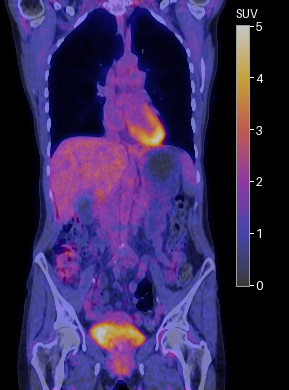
18F-FDG PET/CT, coronal view; PET fused with CT.
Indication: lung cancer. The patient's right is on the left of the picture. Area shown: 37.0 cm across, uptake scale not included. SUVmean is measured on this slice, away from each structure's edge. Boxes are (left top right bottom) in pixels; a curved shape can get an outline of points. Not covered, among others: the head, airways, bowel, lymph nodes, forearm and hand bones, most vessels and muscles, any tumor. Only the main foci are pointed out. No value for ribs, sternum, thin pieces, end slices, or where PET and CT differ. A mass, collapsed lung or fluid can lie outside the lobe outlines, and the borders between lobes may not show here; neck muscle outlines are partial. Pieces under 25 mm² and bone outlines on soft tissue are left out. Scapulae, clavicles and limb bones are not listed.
The plane lies in the middle of the trunk.
| Structure | Location | Uptake |
|---|---|---|
| gallbladder | (77 201 93 222) | SUVmean 0.9 |
| liver | (51 135 127 222) | SUVmean 2.2 |
| left lower lobe | (163 109 193 160) | SUVmean 0.3 |
| right lower lobe | (48 90 103 153) | SUVmean 0.3 |
| right middle lobe | (75 90 104 115) | SUVmean 0.4 |
| left upper lobe | (131 9 190 121) | SUVmean 0.3 |
| right upper lobe | (48 9 115 91) | SUVmean 0.3 |
| pancreas | (138 189 148 203) and (103 204 109 216) | SUVmean 1.8 |
| spleen | (181 154 194 194) | SUVmean 1.4 |
| stomach | (133 144 182 237) | SUVmean 1.0; in or next to it: peak SUV 4.9 in this picture |
| myocardium | outline 145,107 153,107 158,112 160,121 165,129 164,138 155,143 137,140 132,136 128,128 128,122 130,122 137,134 145,139 154,139 160,134 154,114 | peak SUV 4.9 in this picture |
| left atrium | (117 96 143 121) | SUVmean 1.9 |
| right atrium | (103 101 123 130) | SUVmean 1.8 |
| left ventricle | (131 109 159 138) | SUVmean 2.7 |
| aorta | (119 167 135 243) and (118 54 137 70) | SUVmean 1.9 |
| left iliac or femoral artery | (126 246 137 260) and (156 296 159 303) | - |
| right iliac or femoral artery | (107 246 121 265) and (87 291 92 297) | - |
| left iliac or femoral vein | (119 253 132 267) and (155 304 161 316) | - |
| right iliac or femoral vein | (83 300 88 310) | - |
| inferior vena cava | (105 184 116 209) and (105 131 118 143) | SUVmean 1.9 |
| pulmonary artery | (116 69 141 85) | SUVmean 1.8 |
| left gluteus medius | (202 272 214 336) | SUVmean 0.9 |
| right gluteus medius | (28 266 43 344) | SUVmean 0.9 |
| left gluteus minimus | (189 285 202 336) | SUVmean 0.8 |
| right gluteus minimus | (38 283 55 340) | SUVmean 0.9 |
| left iliopsoas | outline 152,268 156,268 159,272 165,288 169,291 179,291 186,287 197,272 198,278 181,301 167,312 164,312 154,286 | SUVmean 0.9 |
| right iliopsoas | (49 268 92 310) | SUVmean 1.0 |
| left hip bone | outline 207,257 213,262 213,269 203,277 192,294 185,317 188,324 187,329 185,331 174,329 166,333 160,339 159,346 155,348 156,334 163,319 174,307 179,305 191,290 191,287 200,276 and (138 364 143 374) | SUVmean 0.9 |
| right hip bone | outline 39,251 43,253 48,275 56,290 75,313 76,320 83,332 85,350 83,350 82,343 73,333 57,331 54,327 54,322 57,318 54,296 48,284 48,279 41,271 39,264 34,261 and (94 364 99 374) | SUVmean 0.9 |
| vertebrae (parts of two levels) | (109 0 117 1) and (109 2 124 14) | SUVmean 1.4 |
| right ribs | (104 2 106 6) and (74 15 85 27) and (57 39 62 46) and (48 56 50 63) and (46 71 47 80) and (44 90 47 96) and (46 103 48 113) and (48 120 50 130) and (48 142 50 156) and (46 167 48 173) and (49 191 52 200) | - |
| left ribs | (128 0 130 5) and (152 13 165 25) and (175 34 181 42) and (185 49 189 57) and (189 64 192 72) and (191 82 193 93) and (191 99 194 111) and (191 120 194 132) and (194 144 196 156) and (197 172 198 181) | - |
There is also increased uptake at (92 324 142 344) (peak above SUV 5, the top of the scale).